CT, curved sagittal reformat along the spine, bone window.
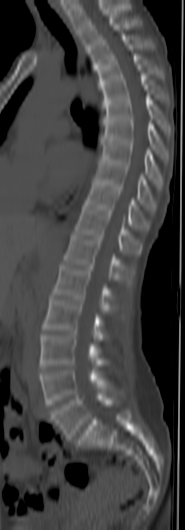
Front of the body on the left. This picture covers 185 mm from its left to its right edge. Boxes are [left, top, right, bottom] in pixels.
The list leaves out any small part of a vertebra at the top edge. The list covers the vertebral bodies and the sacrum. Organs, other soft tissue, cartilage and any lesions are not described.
C7 at [63, 0, 79, 10] (cut by the top edge). T1: [71, 13, 88, 30]. T2 at [81, 29, 100, 45]. T3 at [90, 45, 111, 64]. T4: [97, 60, 121, 84]. T5 at [103, 83, 128, 104]. T6: [107, 105, 131, 119]. T7 at [105, 120, 132, 139]. The T8 vertebra is at [103, 145, 130, 164]. T9 at [95, 165, 127, 189]. T10 at [88, 185, 118, 209]. T11: [75, 210, 108, 235]. The T12 vertebra is at [67, 240, 99, 264]. L1 at [55, 270, 89, 299]. The L2 vertebra is at [43, 300, 81, 329]. L3: [40, 335, 75, 364]. The L4 vertebra is at [41, 370, 76, 401]. L5: [52, 400, 88, 434]. Sacrum and coccyx: [76, 415, 161, 519].